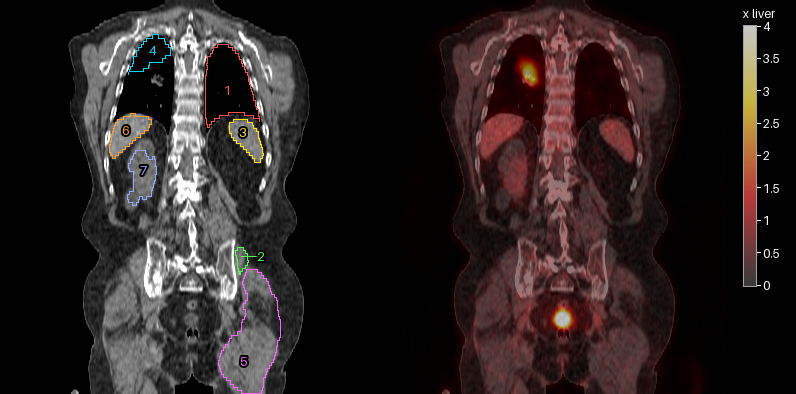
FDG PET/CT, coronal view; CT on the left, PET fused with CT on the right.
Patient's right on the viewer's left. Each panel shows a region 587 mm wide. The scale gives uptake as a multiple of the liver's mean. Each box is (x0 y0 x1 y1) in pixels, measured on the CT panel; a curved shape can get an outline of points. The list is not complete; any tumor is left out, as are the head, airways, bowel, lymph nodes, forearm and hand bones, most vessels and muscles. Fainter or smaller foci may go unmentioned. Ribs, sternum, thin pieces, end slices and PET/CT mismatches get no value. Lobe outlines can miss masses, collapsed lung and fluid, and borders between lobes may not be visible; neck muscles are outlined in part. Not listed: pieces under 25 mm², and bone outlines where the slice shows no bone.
The plane lies in the back part of the trunk.
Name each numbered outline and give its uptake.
1: left lower lobe, mean uptake 0.3 times the liver's
2: left gluteus medius
3: spleen, mean uptake 0.8 times the liver's
4: right upper lobe, mean uptake 0.3 times the liver's
5: left gluteus maximus, mean uptake 0.3 times the liver's
6: liver, here 0.9 times the whole liver's mean
7: right kidney
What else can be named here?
Right lower lobe: (116 56 173 130); mean uptake 0.3 times the liver's
Left deep back muscles: (196 184 232 255) and (193 16 209 40); mean uptake 0.3 times the liver's
Right deep back muscles: (157 210 186 255) and (168 16 186 33); mean uptake 0.3 times the liver's
Right gluteus maximus: (104 275 158 393); mean uptake 0.3 times the liver's
Right gluteus medius: (127 244 146 280); mean uptake 0.3 times the liver's
Left ilium: (216 241 236 299); mean uptake 0.4 times the liver's
Right ilium: (144 238 164 296); mean uptake 0.4 times the liver's
Sacrum: (159 260 185 293) and (196 266 222 296) and (179 278 201 290); mean uptake 0.4 times the liver's
Left scapula: outline 240,34 253,44 262,65 269,66 271,80 266,80 253,47 245,46 245,44 242,43
Right scapula: outline 138,19 142,19 142,21 135,37 131,37 130,40 124,40 123,43 119,44 110,63 109,71 107,74 103,74 100,71 101,63 110,62 116,44 121,40 123,34 134,33
Vertebrae (parts of 16 levels): (189 13 192 21) and (186 25 192 37) and (168 28 175 37) and (206 31 209 33) and (179 34 196 43) and (190 41 206 52) and (177 44 186 52) and (192 56 198 74) and (178 59 186 74) and (177 75 200 90) and (177 91 200 102) and (174 103 200 118) and (173 119 200 137) and (172 138 200 152) and (173 156 179 168) and (193 156 198 168) and (169 172 208 202) and (197 191 200 199) and (173 194 178 205) and (161 200 166 205) and (180 200 195 218) and (188 219 195 237) and (190 238 197 252) and (179 253 199 262); mean uptake 0.8 times the liver's
Right ribs: outline 150,28 167,28 167,33 165,33 164,30 163,33 150,33 149,37 144,37 143,40 136,40 135,43 136,38 139,37 139,34 143,34 144,31 149,31 and (170 41 175 49) and (126 50 134 58) and (174 56 178 65) and (120 66 128 77) and (175 72 177 77) and (116 84 121 96) and (110 106 115 121) and (105 131 109 146) and (104 156 107 171) and (109 184 112 193)
Left ribs: (208 41 219 46) and (231 44 242 49) and (200 53 206 62) and (243 59 251 71) and (199 72 202 80) and (250 78 257 90) and (257 100 263 115) and (263 125 268 137) and (201 138 203 143) and (267 153 271 165) and (260 178 265 190)
A focus of increased uptake lies in the right lung field, in or next to the right lower lobe, at (147 59 167 83); peak uptake 3.9 times the liver's mean.
There is increased uptake at (182 310 200 327) (peak above 4 times the liver's mean, the top of the scale).